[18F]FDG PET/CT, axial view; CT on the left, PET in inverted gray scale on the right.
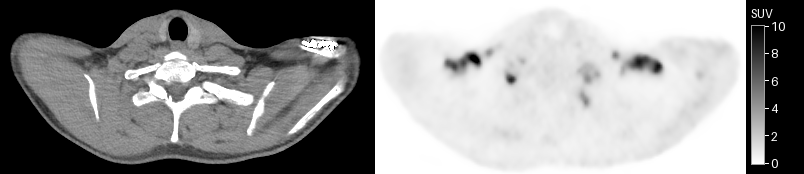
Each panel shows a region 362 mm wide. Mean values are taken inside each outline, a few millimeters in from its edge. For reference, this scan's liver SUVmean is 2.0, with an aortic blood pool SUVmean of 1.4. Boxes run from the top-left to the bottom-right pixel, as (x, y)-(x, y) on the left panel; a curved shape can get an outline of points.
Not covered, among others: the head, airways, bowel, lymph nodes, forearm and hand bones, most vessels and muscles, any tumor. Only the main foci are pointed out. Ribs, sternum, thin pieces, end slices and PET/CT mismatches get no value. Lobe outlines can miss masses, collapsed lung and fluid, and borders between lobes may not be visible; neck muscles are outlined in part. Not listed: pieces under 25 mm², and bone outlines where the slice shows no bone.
Lower neck and top of the chest.
On this slice:
Left thyroid lobe: (187, 25)-(200, 47)
Right thyroid lobe: (158, 23)-(167, 41)
Left deep back muscles: (182, 105)-(214, 139); SUVmean 0.8
Right deep back muscles: (138, 102)-(170, 135); SUVmean 0.9
Left clavicle: (301, 40)-(338, 55); SUVmean 1.2
Left scapula: (291, 86)-(340, 132) and (250, 98)-(263, 130)
Right scapula: (88, 79)-(96, 111)
Vertebrae (parts of three levels): (165, 52)-(183, 59) and (155, 62)-(194, 81) and (148, 81)-(162, 97) and (155, 85)-(166, 97) and outline (194, 87) (212, 95) (216, 101) (193, 102) (184, 108) (178, 115) (177, 139) (173, 141) (174, 113) (168, 99) (172, 103) (179, 103) and (133, 92)-(153, 105); SUVmean 1.3 outside the focus
Right rib: (125, 66)-(154, 78)
Left ribs: (197, 65)-(239, 74) and (201, 82)-(251, 104)
A focus of increased uptake lies in the lower neck, right of the midline, at (69, 51)-(106, 74); peak above SUV 10, the top of the scale. There is a focus of increased uptake in the lower neck, left of the midline (peak SUV 9.4 in this picture), at (246, 53)-(288, 74). A focus of increased uptake lies in the lower neck, right of the midline, next to a right rib, at (130, 74)-(141, 84); peak SUV 8.7 in this picture. Focal uptake in the lower neck, left of the midline, at (237, 51)-(244, 59): peak SUV 5.2 in this picture. Focal uptake at the edge of the spine, at (208, 96)-(214, 106): peak SUV 4.9 in this picture. A focus of increased uptake lies in the lower neck, left of the midline, next to a left rib, at (204, 71)-(224, 83); peak SUV 4.4 in this picture. At the edge of a vertebra, degenerative change or muscle can take up FDG; infection, inflammation or a tumor can look the same.